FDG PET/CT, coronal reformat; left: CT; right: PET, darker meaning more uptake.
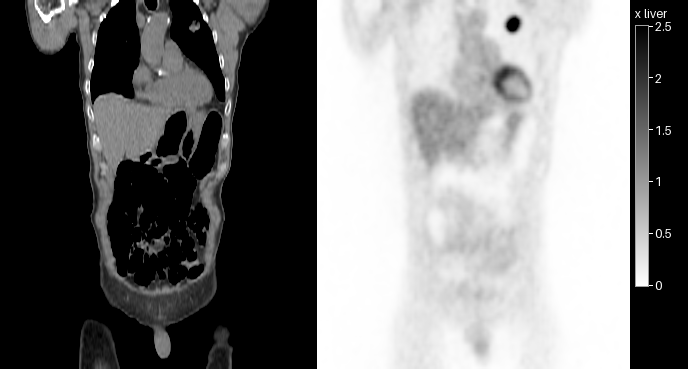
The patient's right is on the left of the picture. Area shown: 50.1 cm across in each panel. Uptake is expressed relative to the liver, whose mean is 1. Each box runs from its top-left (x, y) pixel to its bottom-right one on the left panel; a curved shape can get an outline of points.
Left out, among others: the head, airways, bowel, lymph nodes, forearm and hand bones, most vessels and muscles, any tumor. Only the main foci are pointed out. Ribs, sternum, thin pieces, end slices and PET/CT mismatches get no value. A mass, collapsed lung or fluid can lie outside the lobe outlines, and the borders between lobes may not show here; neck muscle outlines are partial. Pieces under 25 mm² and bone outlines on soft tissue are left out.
The plane lies in the front part of the trunk.
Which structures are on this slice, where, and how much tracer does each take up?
On this slice:
Liver: (93, 94) to (175, 171); mean uptake on this slice 1.0 times the whole liver's mean
Right middle lobe: (90, 56) to (137, 99); mean uptake 0.2 times the liver's
Left upper lobe: (170, 0) to (224, 99); mean uptake 0.2 times the liver's
Right upper lobe: (95, 0) to (139, 58); mean uptake 0.2 times the liver's
Stomach: (162, 113) to (204, 158) and (146, 147) to (175, 168); mean uptake 0.7 times the liver's
Myocardium: outline (184, 66) (188, 66) (189, 69) (199, 69) (203, 75) (209, 78) (213, 88) (213, 96) (209, 102) (203, 102) (202, 105) (194, 105) (193, 102) (186, 102) (185, 99) (179, 96) (175, 87) (175, 75); mean uptake 1.8 times the liver's
Right atrium: (131, 59) to (153, 96); mean uptake 0.7 times the liver's
Left ventricle: (185, 75) to (209, 102); mean uptake 0.8 times the liver's
Right ventricle: (148, 59) to (194, 108); mean uptake 0.8 times the liver's
Aorta: (141, 13) to (169, 65); mean uptake 0.7 times the liver's
Pulmonary artery: (163, 41) to (181, 58); mean uptake 0.7 times the liver's
Right humerus: (34, 0) to (64, 21); mean uptake 0.1 times the liver's
Right scapula: (69, 0) to (76, 5)
Right ribs: (111, 0) to (118, 5) and (100, 13) to (105, 21) and (93, 34) to (96, 46) and (88, 59) to (93, 71) and (86, 81) to (89, 93) and (88, 106) to (93, 121) and (94, 134) to (98, 140)
Left ribs: (192, 0) to (198, 5) and (203, 16) to (207, 21) and (213, 31) to (216, 43) and (219, 56) to (223, 68) and (225, 78) to (228, 90) and (225, 103) to (229, 112)
Focal uptake in the left lung field, in or next to the left upper lobe, at (189, 16) to (202, 30): peak above 2.5 times the liver's mean, the top of the scale.